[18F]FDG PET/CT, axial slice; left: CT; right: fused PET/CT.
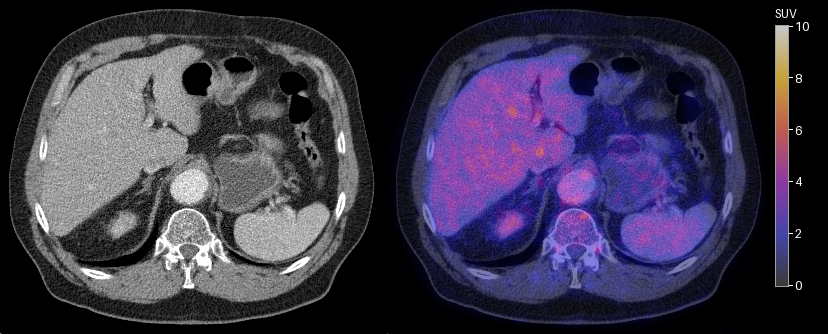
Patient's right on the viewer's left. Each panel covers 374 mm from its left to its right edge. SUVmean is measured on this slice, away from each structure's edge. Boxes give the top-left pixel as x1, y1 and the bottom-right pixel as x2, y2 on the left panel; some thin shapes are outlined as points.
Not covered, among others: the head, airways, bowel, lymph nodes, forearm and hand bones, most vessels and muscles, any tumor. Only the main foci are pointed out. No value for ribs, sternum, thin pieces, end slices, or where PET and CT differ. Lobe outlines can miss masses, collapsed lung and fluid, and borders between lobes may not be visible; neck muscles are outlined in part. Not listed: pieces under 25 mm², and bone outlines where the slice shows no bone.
Lower chest and upper abdomen.
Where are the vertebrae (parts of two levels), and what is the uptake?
At x1=163 y1=208 x2=214 y2=269 and x1=197 y1=261 x2=207 y2=264 and x1=180 y1=262 x2=194 y2=288; SUVmean 3.0.
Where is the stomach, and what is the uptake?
At x1=214 y1=133 x2=285 y2=212 and x1=183 y1=53 x2=257 y2=104 and x1=248 y1=98 x2=284 y2=120; SUVmean 1.7.
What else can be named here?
Portal and splenic vein: x1=145 y1=113 x2=154 y2=126 and x1=282 y1=205 x2=293 y2=215
Liver: x1=41 y1=44 x2=204 y2=235; SUVmean 3.3
Spleen: x1=234 y1=202 x2=328 y2=260; SUVmean 2.9
Right adrenal gland: x1=135 y1=176 x2=153 y2=194
Right kidney: x1=111 y1=215 x2=134 y2=235
Left ribs: x1=338 y1=133 x2=344 y2=154 and x1=335 y1=193 x2=344 y2=218 and x1=213 y1=240 x2=228 y2=260 and x1=280 y1=258 x2=308 y2=274
Left deep back muscles: x1=195 y1=264 x2=271 y2=298; SUVmean 1.1
Aorta: x1=169 y1=168 x2=208 y2=203; SUVmean 3.4
Right ribs: x1=40 y1=139 x2=45 y2=160 and x1=35 y1=204 x2=48 y2=234 and x1=155 y1=238 x2=164 y2=253 and x1=81 y1=269 x2=111 y2=278
Right lower lobe: outline 155,228 154,240 137,260 114,266 103,266 97,263 137,252 151,237
Inferior vena cava: x1=143 y1=158 x2=164 y2=172
Right deep back muscles: x1=109 y1=264 x2=180 y2=298; SUVmean 1.3
Increased uptake in or close to the right kidney lies at x1=122 y1=219 x2=127 y2=225; peak SUV 4.8 in this picture.